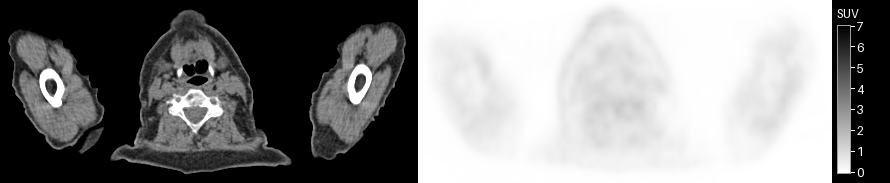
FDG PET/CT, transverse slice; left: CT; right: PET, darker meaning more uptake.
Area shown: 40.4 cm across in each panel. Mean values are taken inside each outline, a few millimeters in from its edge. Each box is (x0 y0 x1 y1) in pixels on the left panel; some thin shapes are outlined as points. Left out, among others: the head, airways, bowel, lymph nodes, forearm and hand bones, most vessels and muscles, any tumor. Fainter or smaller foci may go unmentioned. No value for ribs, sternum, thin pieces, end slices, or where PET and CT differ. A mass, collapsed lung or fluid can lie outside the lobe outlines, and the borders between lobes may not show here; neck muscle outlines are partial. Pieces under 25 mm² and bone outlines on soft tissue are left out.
Middle of the neck.
Left humerus (347 64 371 104): mean SUV 0.5. The right humerus is at (40 69 64 107), mean SUV 0.4. Cervical vertebra outline 190,89 199,89 207,97 217,97 222,109 220,115 207,118 195,132 185,119 169,112 173,105 167,102 175,98 173,94 185,96: mean SUV 1.1.